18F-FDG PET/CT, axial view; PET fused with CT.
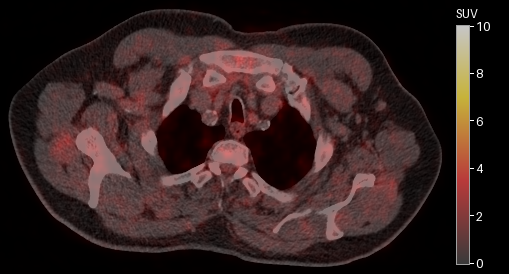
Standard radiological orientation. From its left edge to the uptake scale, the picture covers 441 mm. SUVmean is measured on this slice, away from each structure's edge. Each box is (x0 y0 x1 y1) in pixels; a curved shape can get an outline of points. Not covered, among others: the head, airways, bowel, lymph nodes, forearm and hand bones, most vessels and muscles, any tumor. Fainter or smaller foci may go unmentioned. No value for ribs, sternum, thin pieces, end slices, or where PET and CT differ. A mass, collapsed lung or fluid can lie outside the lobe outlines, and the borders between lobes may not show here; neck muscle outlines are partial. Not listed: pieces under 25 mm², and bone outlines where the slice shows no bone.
Lower neck and top of the chest.
Outlined structures:
Upper lobe of the left lung: (245 107 313 188); mean SUV 0.5
Upper lobe of the right lung: (159 107 224 172); mean SUV 0.5
Left lobe of the thyroid: (247 94 255 107)
Left paraspinal muscles: (229 184 255 214); mean SUV 1.0
Right paraspinal muscles: (189 180 219 210); mean SUV 0.7
Left clavicle: (257 76 274 91)
Right clavicle: (203 69 225 85); mean SUV 1.0
Left scapula: outline 358,174 371,174 373,184 358,188 350,201 335,214 333,220 341,232 339,237 326,237 325,220 320,214 313,214 310,218 306,215 301,219 293,217 274,231 286,217 297,211 325,209 344,201; mean SUV 1.1
Right scapula: outline 89,128 100,134 120,167 129,175 129,178 107,175 100,184 95,207 89,205 88,184 93,161 76,143 78,135; mean SUV 1.3
Sternum: (209 50 271 73)
Vertebrae (parts of two levels): (213 139 247 164) and (210 162 219 172) and (234 169 246 177) and (194 172 210 186) and (243 178 258 195); mean SUV 1.7
Right ribs: (163 68 190 117) and (142 132 156 154) and outline 210,155 208,164 191,180 172,184 163,183 162,179 166,176 179,175 206,163
Left ribs: (286 65 309 120) and (314 138 332 171) and outline 251,172 255,173 277,192 292,195 292,197 289,200 279,200 261,190